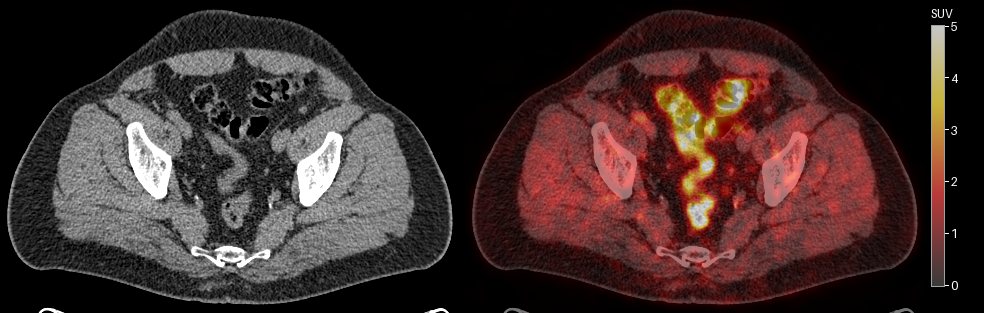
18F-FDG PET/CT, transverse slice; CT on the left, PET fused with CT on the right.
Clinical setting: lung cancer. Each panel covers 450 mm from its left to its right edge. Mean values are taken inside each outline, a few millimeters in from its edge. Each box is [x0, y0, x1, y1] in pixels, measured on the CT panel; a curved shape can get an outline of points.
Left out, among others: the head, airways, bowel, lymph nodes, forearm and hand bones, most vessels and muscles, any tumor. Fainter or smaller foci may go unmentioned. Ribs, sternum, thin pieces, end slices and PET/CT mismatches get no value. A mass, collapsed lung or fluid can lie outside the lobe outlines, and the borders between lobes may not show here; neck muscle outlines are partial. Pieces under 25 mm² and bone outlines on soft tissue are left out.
Pelvis.
Anatomy and uptake:
Left external iliac artery: [284, 129, 289, 134]
Right external iliac artery: [167, 111, 180, 120]
Left external iliac vein: [271, 131, 287, 151]; mean SUV 1.2
Right external iliac vein: [176, 120, 192, 137]
Left gluteus maximus: [261, 212, 406, 277]; mean SUV 0.8
Right gluteus maximus: [57, 195, 190, 270]; mean SUV 0.9
Left gluteus medius: [318, 126, 406, 217]; mean SUV 1.2
Right gluteus medius: [59, 121, 118, 205]; mean SUV 1.3
Left gluteus minimus: [328, 129, 364, 197]; mean SUV 1.1
Right gluteus minimus: [101, 120, 143, 191]; mean SUV 1.1
Left iliopsoas muscle: [287, 104, 354, 157]; mean SUV 1.1
Right iliopsoas muscle: [119, 103, 178, 151]; mean SUV 1.0
Left iliac bone: [298, 132, 341, 205]; mean SUV 1.3
Right iliac bone: [127, 123, 170, 197]; mean SUV 1.4
Sacrum: [191, 246, 269, 267]; mean SUV 0.9
There is increased uptake outside the named organs at [212, 113, 234, 149], [224, 199, 246, 226], [236, 159, 247, 172], [203, 98, 215, 114] and [211, 117, 218, 125] (brightest of these: peak above the display maximum of SUV 5). Uptake is also increased at [254, 81, 279, 110] (peak above the display maximum of SUV 5).